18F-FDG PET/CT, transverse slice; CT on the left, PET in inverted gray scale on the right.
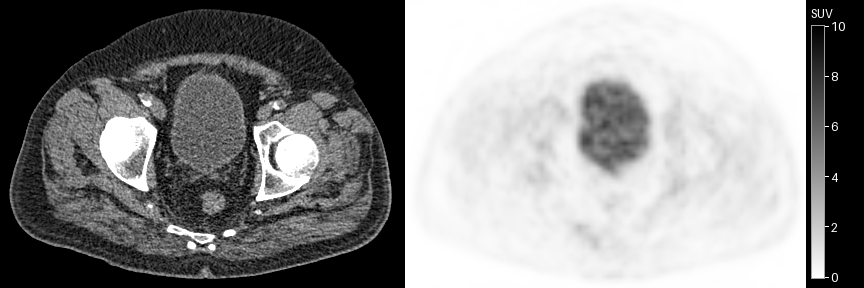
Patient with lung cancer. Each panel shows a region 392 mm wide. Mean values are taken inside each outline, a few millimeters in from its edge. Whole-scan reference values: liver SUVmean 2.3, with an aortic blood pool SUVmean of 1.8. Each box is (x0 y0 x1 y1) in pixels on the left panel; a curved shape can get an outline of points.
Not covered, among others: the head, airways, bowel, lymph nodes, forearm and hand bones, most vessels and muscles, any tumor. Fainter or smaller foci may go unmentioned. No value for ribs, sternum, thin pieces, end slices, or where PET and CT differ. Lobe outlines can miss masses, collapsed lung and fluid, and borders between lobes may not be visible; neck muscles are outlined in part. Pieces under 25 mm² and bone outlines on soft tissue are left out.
Pelvis.
Outlined structures:
- Bladder: (171 74 245 165); SUV up to 7.4 here
- Left external iliac or femoral artery: (272 99 287 109)
- Right external iliac or femoral artery: (140 93 151 104)
- Left external iliac or femoral vein: (257 104 271 120)
- Right external iliac or femoral vein: (151 99 165 118)
- Left gluteus maximus: (221 204 365 257); mean SUV 0.6
- Right gluteus maximus: (51 188 173 254); mean SUV 0.5
- Left gluteus medius: (323 187 350 207)
- Right gluteus medius: (46 108 85 186); mean SUV 0.9
- Left gluteus minimus: outline 335,139 340,142 339,166 324,183 315,186 328,169
- Right gluteus minimus: outline 84,116 91,138 110,174 97,169 78,146 77,131; mean SUV 0.9
- Left iliopsoas muscle: (280 101 327 127); mean SUV 1.0
- Right iliopsoas muscle: (100 85 143 117); mean SUV 1.1
- Left iliac bone and acetabulum: (254 121 308 200); mean SUV 1.4
- Right iliac bone and acetabulum: (100 116 156 191); mean SUV 1.3
- Sacrum: outline 169,225 176,225 192,233 213,235 214,249 209,247 208,241 203,243 195,241 194,247 189,247 189,236 169,232 and (223 230 234 235)
- Left femur: (275 132 319 176); mean SUV 0.8